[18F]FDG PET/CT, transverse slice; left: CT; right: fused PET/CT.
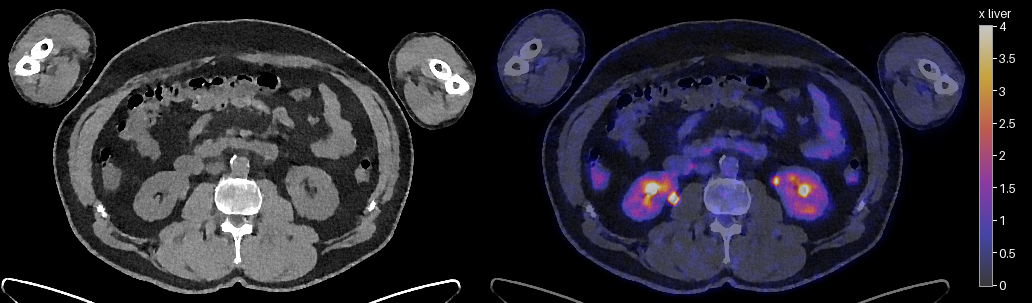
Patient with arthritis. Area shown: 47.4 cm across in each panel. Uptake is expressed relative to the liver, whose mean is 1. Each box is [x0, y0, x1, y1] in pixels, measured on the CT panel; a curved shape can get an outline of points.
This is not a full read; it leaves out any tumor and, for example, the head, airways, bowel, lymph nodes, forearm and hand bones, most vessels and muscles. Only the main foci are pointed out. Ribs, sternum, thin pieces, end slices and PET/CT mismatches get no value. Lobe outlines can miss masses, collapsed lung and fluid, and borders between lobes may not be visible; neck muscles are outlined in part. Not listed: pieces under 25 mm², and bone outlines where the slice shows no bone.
Abdominal level.
The left kidney is at [286, 167, 337, 218], mean uptake 1.6 times the liver's. Right kidney, [134, 172, 187, 220], mean uptake 2.0 times the liver's. The pancreas is at [195, 138, 230, 155], mean uptake 0.6 times the liver's. Aorta, [229, 155, 248, 174], mean uptake 0.8 times the liver's. Inferior vena cava: [206, 161, 224, 174]. Left deep back muscles, [244, 233, 312, 276], mean uptake 0.2 times the liver's. The right deep back muscles are at [159, 233, 232, 276], mean uptake 0.2 times the liver's. Left psoas, [260, 182, 290, 223], mean uptake 0.1 times the liver's. The right psoas is at [184, 185, 212, 223], mean uptake 0.2 times the liver's. Vertebra: [214, 181, 262, 214] and outline 225,222 235,229 250,225 250,234 245,234 240,238 239,264 235,263 237,252 235,251 234,236 230,232 221,231 221,225. Right rib: [97, 205, 106, 218]. The left rib is at [368, 202, 373, 210].
Increased uptake in or close to the left kidney lies at [283, 176, 290, 185], [299, 174, 326, 197] and [312, 206, 325, 212]; highest among them: peak above 4 times the liver's mean, the top of the scale. Increased uptake in or close to the right kidney lies at [152, 178, 181, 208] and [178, 191, 190, 205]; brightest of these: peak above 4 times the liver's mean, the top of the scale.